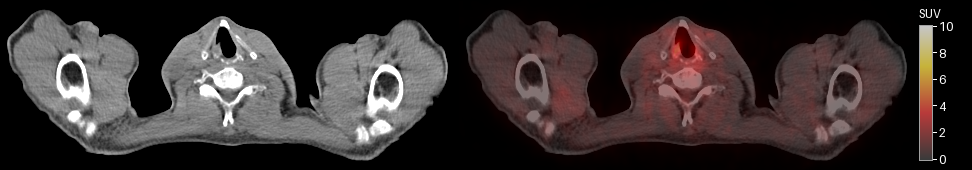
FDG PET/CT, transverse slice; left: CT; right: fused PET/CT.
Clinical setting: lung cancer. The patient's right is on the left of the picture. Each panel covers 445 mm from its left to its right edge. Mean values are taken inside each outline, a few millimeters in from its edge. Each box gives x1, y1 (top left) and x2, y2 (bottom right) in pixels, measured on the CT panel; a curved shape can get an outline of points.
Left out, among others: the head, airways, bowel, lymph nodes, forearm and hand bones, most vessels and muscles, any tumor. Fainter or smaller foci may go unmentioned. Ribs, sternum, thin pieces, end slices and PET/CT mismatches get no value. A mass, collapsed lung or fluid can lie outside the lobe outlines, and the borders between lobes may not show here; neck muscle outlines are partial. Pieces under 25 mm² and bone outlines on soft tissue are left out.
Level of the lower cervical spine.
[{"structure": "left deep back muscles (part)", "location": "x1=236 y1=105 x2=258 y2=127", "uptake": "SUVmean 1.1"}, {"structure": "right deep back muscles (part)", "location": "x1=193 y1=104 x2=218 y2=126", "uptake": "SUVmean 1.1"}, {"structure": "left clavicle", "location": "x1=355 y1=127 x2=367 y2=141"}, {"structure": "right clavicle", "location": "x1=87 y1=122 x2=95 y2=133"}, {"structure": "left humerus", "location": "x1=367 y1=64 x2=402 y2=116", "uptake": "SUVmean 0.4"}, {"structure": "right humerus", "location": "x1=56 y1=53 x2=90 y2=105", "uptake": "SUVmean 0.4"}, {"structure": "left scapula", "location": "x1=370 y1=120 x2=391 y2=135"}, {"structure": "right scapula", "location": "x1=68 y1=111 x2=84 y2=126"}, {"structure": "cervical vertebrae (parts of two levels)", "location": "x1=196 y1=68 x2=241 y2=87 and x1=199 y1=85 x2=220 y2=98 and x1=225 y1=85 x2=264 y2=106 and x1=202 y1=93 x2=214 y2=96 and x1=224 y1=110 x2=232 y2=126", "uptake": "SUVmean 1.6"}]
A focus of increased uptake lies in the lower neck, near the midline, in front of the spine, at x1=212 y1=38 x2=223 y2=64; peak SUV 4.2 in this picture. A focus of increased uptake lies in the lower neck, near the midline, next to the spine, at x1=226 y1=45 x2=243 y2=70; peak SUV 3.5 in this picture.